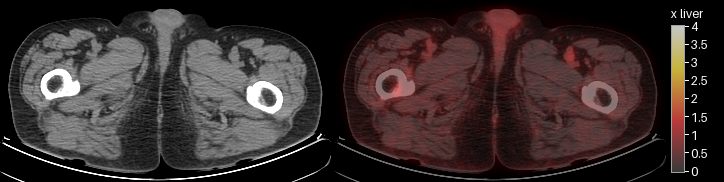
PET/CT with FDG, axial slice; CT on the left, PET fused with CT on the right.
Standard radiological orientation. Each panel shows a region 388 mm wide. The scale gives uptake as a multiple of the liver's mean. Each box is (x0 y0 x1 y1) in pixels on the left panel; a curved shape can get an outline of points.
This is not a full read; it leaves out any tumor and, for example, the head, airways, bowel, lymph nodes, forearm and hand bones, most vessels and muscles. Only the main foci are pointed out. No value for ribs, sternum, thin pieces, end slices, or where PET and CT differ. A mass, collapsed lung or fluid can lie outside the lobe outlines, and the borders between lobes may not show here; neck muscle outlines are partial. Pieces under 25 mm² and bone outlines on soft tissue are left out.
Level of the upper thighs, below the pelvic bones.
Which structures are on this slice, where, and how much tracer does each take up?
Left gluteus maximus (198 120 281 156): about 0.3 x liver. Right gluteus maximus, (41 113 118 155), about 0.4 x liver. The left femur is at (247 81 282 113), about 0.3 x liver. Right femur, (40 69 79 99), about 0.5 x liver.